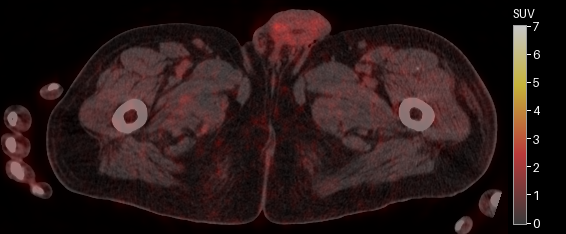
18F-FDG PET/CT, transverse slice; fused image.
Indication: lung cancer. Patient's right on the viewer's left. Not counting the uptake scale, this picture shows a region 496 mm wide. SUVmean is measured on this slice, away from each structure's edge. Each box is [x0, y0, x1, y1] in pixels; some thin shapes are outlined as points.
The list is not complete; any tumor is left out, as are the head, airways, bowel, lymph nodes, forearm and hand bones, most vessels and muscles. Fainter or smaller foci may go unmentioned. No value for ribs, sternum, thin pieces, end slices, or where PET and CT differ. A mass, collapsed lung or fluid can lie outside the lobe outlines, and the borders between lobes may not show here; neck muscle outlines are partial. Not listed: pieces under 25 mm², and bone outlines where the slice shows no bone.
Level of the upper thighs, below the pelvic bones.
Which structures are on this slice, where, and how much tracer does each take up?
Outlined structures:
Left gluteus maximus: [326, 141, 430, 187]; SUVmean 0.4
Right gluteus maximus: [106, 144, 173, 181]; SUVmean 0.5
Left femur: [399, 97, 434, 130]; SUVmean 0.6
Right femur: [112, 98, 147, 132]; SUVmean 0.7